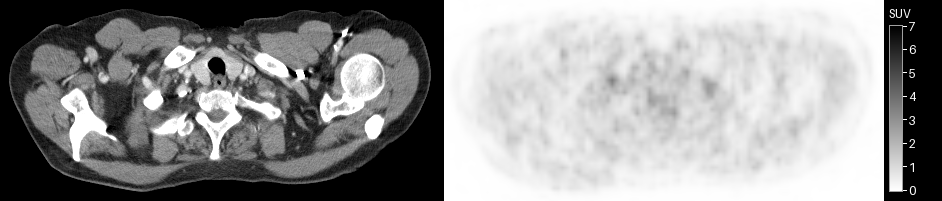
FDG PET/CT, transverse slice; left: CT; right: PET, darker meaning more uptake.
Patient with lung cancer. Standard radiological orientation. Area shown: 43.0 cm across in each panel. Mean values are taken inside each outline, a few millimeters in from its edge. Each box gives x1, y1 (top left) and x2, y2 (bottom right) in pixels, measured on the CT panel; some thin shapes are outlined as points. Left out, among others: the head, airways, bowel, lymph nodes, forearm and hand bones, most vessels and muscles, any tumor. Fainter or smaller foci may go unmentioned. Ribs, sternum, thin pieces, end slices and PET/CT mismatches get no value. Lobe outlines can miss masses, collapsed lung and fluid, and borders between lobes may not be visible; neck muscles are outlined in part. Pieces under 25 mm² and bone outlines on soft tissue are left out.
Level of the thoracic inlet.
Outlined structures:
- Left lobe of the thyroid: x1=214 y1=49 x2=242 y2=79; mean SUV 1.3
- Right lobe of the thyroid: x1=191 y1=50 x2=213 y2=83; mean SUV 1.4
- Left paraspinal muscles: x1=224 y1=128 x2=254 y2=156; mean SUV 0.9
- Right paraspinal muscles: x1=181 y1=128 x2=209 y2=153; mean SUV 0.9
- Left clavicle: x1=253 y1=52 x2=286 y2=75; mean SUV 0.7
- Right clavicle: x1=165 y1=45 x2=196 y2=66; mean SUV 1.0
- Left humerus: x1=341 y1=54 x2=383 y2=102; mean SUV 0.6
- Left scapula: x1=321 y1=92 x2=365 y2=120 and x1=364 y1=115 x2=382 y2=139; mean SUV 0.7
- Right scapula: outline 74,90 83,94 90,110 104,124 105,132 116,139 88,132 80,142 81,160 78,161 73,158 70,138 75,118 61,103 61,99; mean SUV 0.8
- Vertebrae (parts of two levels): x1=196 y1=90 x2=240 y2=158 and x1=178 y1=120 x2=192 y2=135; mean SUV 1.8
- Right ribs: x1=144 y1=91 x2=161 y2=109 and x1=155 y1=113 x2=186 y2=133
- Left rib: x1=239 y1=98 x2=280 y2=118